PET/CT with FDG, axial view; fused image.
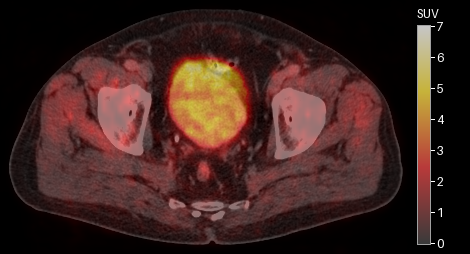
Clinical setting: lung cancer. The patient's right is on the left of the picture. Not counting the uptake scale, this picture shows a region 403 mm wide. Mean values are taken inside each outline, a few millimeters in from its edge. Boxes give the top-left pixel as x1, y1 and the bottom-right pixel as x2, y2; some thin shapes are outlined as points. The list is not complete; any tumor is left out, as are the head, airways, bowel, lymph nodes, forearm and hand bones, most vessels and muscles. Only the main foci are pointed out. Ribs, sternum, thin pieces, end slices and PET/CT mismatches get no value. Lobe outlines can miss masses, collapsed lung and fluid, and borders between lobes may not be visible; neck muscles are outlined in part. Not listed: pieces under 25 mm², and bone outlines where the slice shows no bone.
Pelvis.
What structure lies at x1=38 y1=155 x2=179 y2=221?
Right gluteus maximus, mean SUV 0.7.
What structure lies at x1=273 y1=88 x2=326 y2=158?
Left iliac bone and acetabulum, mean SUV 1.1.
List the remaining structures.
Left gluteus minimus: outline 343,95 352,98 351,117 345,131 325,150 304,159 332,122; mean SUV 1.2
Left iliopsoas muscle: x1=289 y1=66 x2=340 y2=91; mean SUV 1.0
Sacrum: x1=191 y1=200 x2=249 y2=219 and x1=170 y1=200 x2=184 y2=207
Right iliac bone and acetabulum: x1=98 y1=84 x2=150 y2=155; mean SUV 1.3
Left external iliac or femoral vein: x1=267 y1=71 x2=286 y2=91
Right iliopsoas muscle: x1=83 y1=58 x2=137 y2=87; mean SUV 1.2
Right external iliac or femoral vein: x1=138 y1=65 x2=151 y2=81
Right external iliac or femoral artery: x1=124 y1=60 x2=137 y2=70
Left gluteus maximus: x1=247 y1=166 x2=377 y2=219; mean SUV 0.6
Bladder: x1=173 y1=62 x2=239 y2=105; SUV up to 5.9 here
Right gluteus medius: x1=39 y1=97 x2=86 y2=168; mean SUV 1.0
Left gluteus medius: x1=312 y1=100 x2=376 y2=171; mean SUV 1.0
Right gluteus minimus: x1=69 y1=94 x2=112 y2=148; mean SUV 1.7
Left external iliac or femoral artery: x1=286 y1=65 x2=300 y2=74
On PET there is increased uptake at x1=174 y1=61 x2=241 y2=119, in or next to the bladder (SUV up to 6.2 here).
There is also increased uptake at x1=174 y1=99 x2=224 y2=133, x1=220 y1=128 x2=227 y2=136 and x1=187 y1=127 x2=201 y2=136 (highest among them: SUV up to 5.0 here).